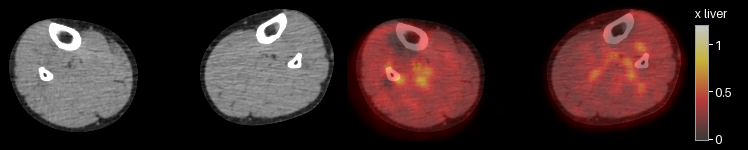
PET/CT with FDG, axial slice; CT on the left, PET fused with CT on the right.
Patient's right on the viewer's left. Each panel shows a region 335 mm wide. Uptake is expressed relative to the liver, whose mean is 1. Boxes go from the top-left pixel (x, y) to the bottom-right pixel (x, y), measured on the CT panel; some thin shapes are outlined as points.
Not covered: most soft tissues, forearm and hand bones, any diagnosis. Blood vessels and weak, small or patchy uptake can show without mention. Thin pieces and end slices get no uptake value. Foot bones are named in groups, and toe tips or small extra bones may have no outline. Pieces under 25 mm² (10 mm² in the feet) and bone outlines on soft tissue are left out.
Lower legs.
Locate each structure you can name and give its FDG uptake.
Left fibula at (288, 53) to (301, 68). The right fibula is at (39, 67) to (52, 80). Left tibia (256, 14) to (286, 44): about 0.1 x liver. Right tibia (49, 23) to (80, 50): about 0.2 x liver.